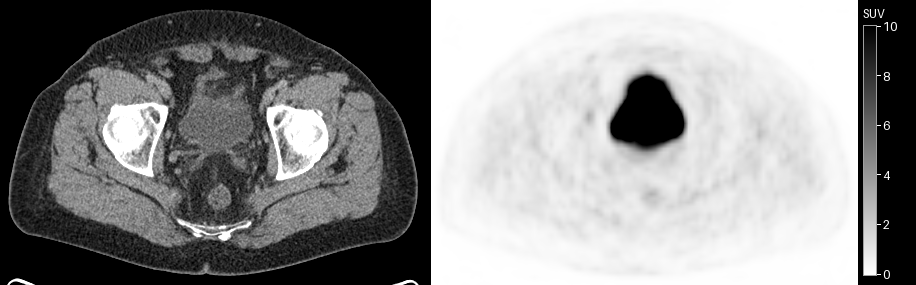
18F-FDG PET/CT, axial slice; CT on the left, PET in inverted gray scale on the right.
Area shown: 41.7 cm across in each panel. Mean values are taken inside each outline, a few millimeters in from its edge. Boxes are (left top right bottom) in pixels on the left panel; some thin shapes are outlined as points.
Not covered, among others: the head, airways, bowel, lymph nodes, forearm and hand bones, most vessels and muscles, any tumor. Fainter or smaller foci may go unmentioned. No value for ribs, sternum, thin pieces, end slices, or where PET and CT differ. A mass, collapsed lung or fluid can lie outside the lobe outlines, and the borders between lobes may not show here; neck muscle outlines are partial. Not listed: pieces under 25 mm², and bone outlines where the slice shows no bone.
Pelvic level.
Urinary bladder (179 77 252 148): peak over SUV 10, where the scale ends. Left external iliac or femoral artery: (277 79 288 89). Right external iliac or femoral artery: (146 73 156 83). Left external iliac or femoral vein: (263 85 276 103). Right external iliac or femoral vein: (155 79 171 97). Left gluteus maximus (241 172 377 245): SUVmean about 0.9. Right gluteus maximus (51 164 182 245): SUVmean about 0.9. Left gluteus medius (323 113 376 184): SUVmean about 1.2. Right gluteus medius (54 109 93 171): SUVmean about 1.1. Left gluteus minimus, outline 346,109 353,118 345,148 327,169 309,177 334,143 341,115, SUVmean about 1.2. Right gluteus minimus, outline 89,110 103,144 117,164 101,158 87,138 84,119, SUVmean about 1.2. Left iliopsoas, (278 76 339 106), SUVmean about 0.8. The right iliopsoas is at (97 70 154 100), SUVmean about 1.0. Left ilium and acetabulum, (266 104 327 180), SUVmean about 1.0. Right ilium and acetabulum (104 102 167 175): SUVmean about 1.0. The sacrum is at outline 178,219 204,227 233,226 243,221 250,221 250,225 234,229 223,240 217,234 201,232 200,235 195,235 190,226 181,225. The left femur is at (307 131 311 137). Right femur at (114 120 131 139).